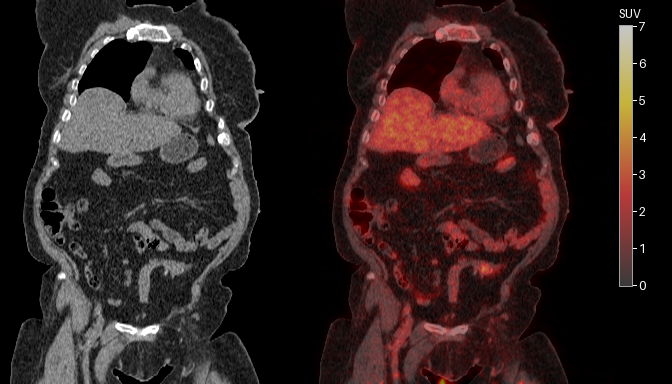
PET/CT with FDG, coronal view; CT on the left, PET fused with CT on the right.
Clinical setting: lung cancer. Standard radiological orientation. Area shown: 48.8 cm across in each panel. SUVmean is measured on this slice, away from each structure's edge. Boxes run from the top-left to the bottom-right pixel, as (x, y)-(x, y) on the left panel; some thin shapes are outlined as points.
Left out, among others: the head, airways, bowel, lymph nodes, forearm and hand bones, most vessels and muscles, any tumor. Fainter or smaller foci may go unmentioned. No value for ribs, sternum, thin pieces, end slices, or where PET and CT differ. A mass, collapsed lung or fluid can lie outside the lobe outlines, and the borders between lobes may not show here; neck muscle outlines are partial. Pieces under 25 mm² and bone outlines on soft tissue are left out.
The plane lies in the front part of the trunk.
[{"structure": "liver", "location": "(59, 88)-(180, 153)", "uptake": "SUVmean 2.7"}, {"structure": "right middle lobe", "location": "(77, 75)-(133, 102)", "uptake": "SUVmean 0.7, well below the liver"}, {"structure": "left upper lobe", "location": "(176, 49)-(193, 68)"}, {"structure": "right upper lobe", "location": "(84, 39)-(150, 76)", "uptake": "SUVmean 0.5, well below the liver"}, {"structure": "stomach", "location": "(159, 133)-(197, 162) and (108, 152)-(142, 166)", "uptake": "SUVmean 1.0, well below the liver"}, {"structure": "right atrium", "location": "(131, 73)-(151, 104)", "uptake": "SUVmean 2.0, below the liver"}, {"structure": "right ventricle", "location": "(151, 71)-(198, 117)", "uptake": "SUVmean 1.6, below the liver"}, {"structure": "right external iliac or femoral artery", "location": "(94, 303)-(100, 316)"}, {"structure": "right external iliac or femoral vein", "location": "(95, 315)-(103, 331)", "uptake": "SUVmean 1.7, below the liver"}, {"structure": "right iliopsoas", "location": "(68, 285)-(91, 332)", "uptake": "SUVmean 0.9"}, {"structure": "left pubic bone near the pubic tubercle", "location": "(141, 324)-(158, 334)"}, {"structure": "right pubic bone", "location": "(115, 322)-(135, 334)", "uptake": "SUVmean 1.4"}, {"structure": "right ilium", "location": "(59, 273)-(64, 278)"}, {"structure": "sternum", "location": "(134, 24)-(169, 42)"}, {"structure": "right ribs", "location": "(104, 37)-(112, 44) and (91, 51)-(97, 57) and (80, 66)-(85, 74) and (72, 81)-(78, 89) and (70, 96)-(75, 104) and (62, 111)-(69, 119) and (53, 131)-(59, 141)"}, {"structure": "left ribs", "location": "(194, 58)-(199, 70) and (201, 79)-(206, 89) and (206, 101)-(212, 111) and (218, 118)-(222, 126) and (222, 133)-(228, 138)"}]
Focal uptake in the region below the hip bones, near the midline, at (131, 378)-(134, 383): peak SUV 5.6 in this picture.